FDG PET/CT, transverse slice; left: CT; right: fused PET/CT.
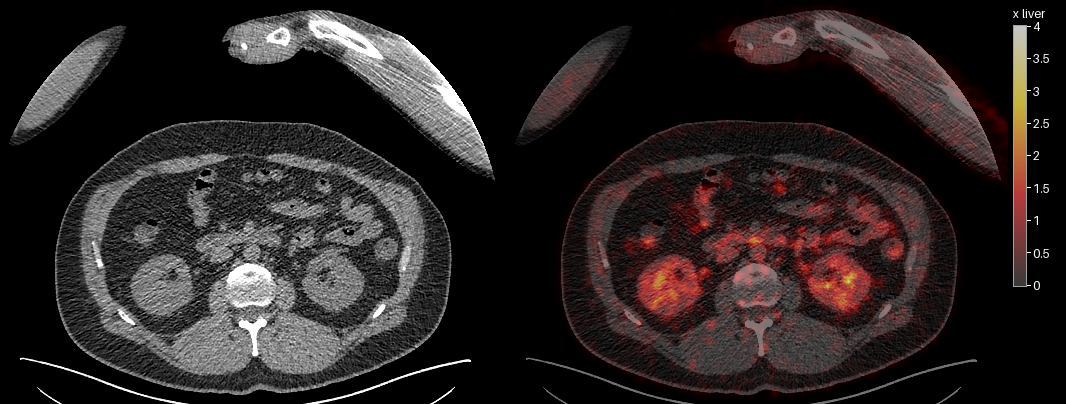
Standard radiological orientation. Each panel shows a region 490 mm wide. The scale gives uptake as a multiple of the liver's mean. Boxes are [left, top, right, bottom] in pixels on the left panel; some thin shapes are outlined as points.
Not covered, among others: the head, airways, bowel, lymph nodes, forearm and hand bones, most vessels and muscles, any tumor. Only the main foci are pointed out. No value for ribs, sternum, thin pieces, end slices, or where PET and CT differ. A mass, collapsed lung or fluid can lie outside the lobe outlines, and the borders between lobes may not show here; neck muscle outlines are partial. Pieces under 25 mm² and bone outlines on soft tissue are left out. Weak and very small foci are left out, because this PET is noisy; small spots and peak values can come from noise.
Abdominal level.
Left kidney, [302, 254, 365, 310], mean uptake 1.4 times the liver's. The right kidney is at [130, 256, 191, 316], mean uptake 1.3 times the liver's. The aorta is at [243, 245, 261, 261], mean uptake 0.8 times the liver's. Inferior vena cava, [209, 248, 231, 262], mean uptake 0.8 times the liver's. Left deep back muscles [261, 323, 337, 371]: mean uptake 0.1 times the liver's. The right deep back muscles are at [174, 328, 249, 371], mean uptake 0.1 times the liver's. The left psoas is at [278, 278, 293, 310], mean uptake 0.1 times the liver's. The right psoas is at [210, 281, 226, 316], mean uptake 0.2 times the liver's. Vertebrae (parts of two levels) at [228, 263, 270, 283] and outline 258,320 264,320 266,323 255,334 257,354 253,354 253,340 251,339 250,331 241,327 239,321 247,321 253,324. The right rib is at [119, 309, 133, 323]. Left rib: [373, 304, 384, 316].
On PET there is increased uptake at [318, 283, 324, 287] and [338, 272, 348, 287], in or next to the left kidney (highest among them: peak uptake 3.2 times the liver's mean). On PET there is increased uptake at [148, 273, 158, 287], in or next to the right kidney (peak uptake 2.4 times the liver's mean).